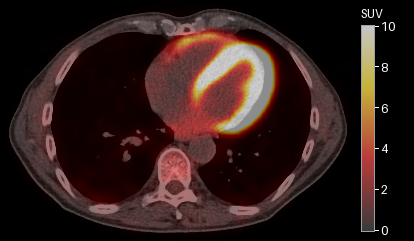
18F-FDG PET/CT, axial slice; PET fused with CT.
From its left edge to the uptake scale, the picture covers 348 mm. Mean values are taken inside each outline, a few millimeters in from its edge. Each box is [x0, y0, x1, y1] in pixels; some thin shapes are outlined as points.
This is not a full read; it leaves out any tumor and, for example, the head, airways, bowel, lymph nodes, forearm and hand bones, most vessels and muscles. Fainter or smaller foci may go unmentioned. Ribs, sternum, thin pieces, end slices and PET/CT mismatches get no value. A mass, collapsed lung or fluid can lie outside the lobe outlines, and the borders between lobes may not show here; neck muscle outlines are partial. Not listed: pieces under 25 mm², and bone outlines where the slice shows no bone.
The slice passes through the chest.
The left lower lobe is at [199, 112, 308, 204], SUVmean 0.6. Right lower lobe, [52, 112, 171, 202], SUVmean 0.6. The right middle lobe is at [52, 34, 165, 117], SUVmean 0.4. Left upper lobe, outline 240,31 258,32 275,41 290,55 307,84 309,113 282,111 265,116 279,85 278,63 269,48 239,36, SUVmean 0.6. Myocardium, outline 242,51 255,54 264,66 264,90 255,108 244,119 228,125 225,121 233,117 256,90 254,64 250,60 240,60 213,79 196,81 212,64 226,55, above SUV 10, the top of the scale. Left atrium [166, 100, 225, 131]: SUVmean 2.6. Right atrium, [143, 61, 187, 113], SUVmean 1.1. The left ventricle is at [194, 61, 256, 119], SUVmean 3.0. Right ventricle [169, 34, 244, 85]: SUVmean 2.7. Aorta, [188, 135, 216, 163], SUVmean 1.0. The left deep back muscles are at [182, 205, 224, 222], SUVmean 0.8. The right deep back muscles are at [128, 203, 171, 222], SUVmean 0.7. The sternum is at [170, 20, 197, 34]. Vertebrae (parts of two levels), [142, 148, 201, 205] and [176, 211, 181, 217], SUVmean 2.4. Right ribs: [55, 54, 76, 85] and [43, 103, 51, 125] and [46, 137, 54, 159] and [57, 169, 73, 196] and [91, 205, 118, 213]. Left ribs: [291, 54, 312, 87] and [311, 109, 318, 130] and [302, 140, 312, 160] and [271, 175, 293, 200] and [229, 206, 256, 213].